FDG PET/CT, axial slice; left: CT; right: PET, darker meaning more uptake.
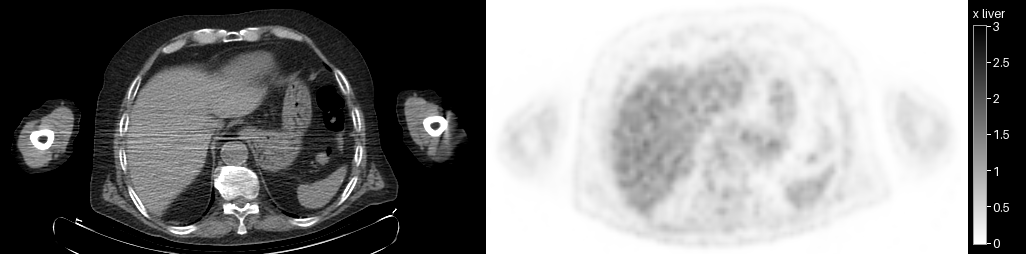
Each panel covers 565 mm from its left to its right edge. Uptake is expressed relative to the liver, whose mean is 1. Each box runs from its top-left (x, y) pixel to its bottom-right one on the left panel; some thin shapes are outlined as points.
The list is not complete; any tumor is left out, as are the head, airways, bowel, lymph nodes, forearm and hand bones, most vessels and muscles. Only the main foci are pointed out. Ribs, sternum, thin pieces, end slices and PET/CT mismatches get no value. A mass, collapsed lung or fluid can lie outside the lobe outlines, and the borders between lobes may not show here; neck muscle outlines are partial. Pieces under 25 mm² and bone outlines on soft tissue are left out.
Abdomen.
[{"structure": "liver", "location": "(127, 69) to (261, 214)", "uptake": "mean uptake on this slice 1.0 times the whole liver's mean"}, {"structure": "right lower lobe", "location": "(210, 194) to (213, 205)"}, {"structure": "spleen", "location": "(297, 166) to (346, 207)", "uptake": "mean uptake 0.8 times the liver's"}, {"structure": "stomach", "location": "(243, 82) to (311, 170)", "uptake": "mean uptake 0.7 times the liver's"}, {"structure": "right ventricle", "location": "(222, 52) to (270, 79)"}, {"structure": "aorta", "location": "(220, 140) to (247, 165)", "uptake": "mean uptake 0.7 times the liver's"}, {"structure": "inferior vena cava", "location": "(206, 120) to (218, 131)"}, {"structure": "left deep back muscles", "location": "(246, 217) to (285, 230)", "uptake": "mean uptake 0.4 times the liver's"}, {"structure": "right deep back muscles", "location": "(202, 217) to (236, 234)", "uptake": "mean uptake 0.5 times the liver's"}, {"structure": "left humerus", "location": "(424, 116) to (446, 135)", "uptake": "mean uptake 0.2 times the liver's"}, {"structure": "right humerus", "location": "(30, 129) to (54, 149)", "uptake": "mean uptake 0.2 times the liver's"}, {"structure": "sternum", "location": "(222, 32) to (242, 41)"}, {"structure": "vertebrae (parts of two levels)", "location": "(217, 168) to (257, 199) and (224, 204) to (258, 224) and (238, 224) to (245, 233)"}, {"structure": "right ribs", "location": "(128, 77) to (139, 98) and (120, 115) to (127, 134) and (119, 151) to (125, 170) and (129, 188) to (147, 217) and (170, 226) to (195, 233)"}, {"structure": "left ribs", "location": "(336, 72) to (348, 91) and (352, 109) to (359, 127) and (355, 146) to (361, 164) and (340, 177) to (356, 203) and (290, 218) to (316, 225)"}]